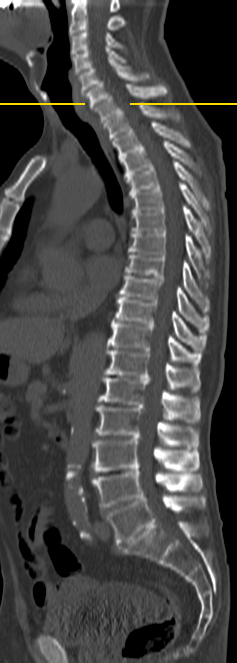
Sagittal CT along the spine; the yellow line, broken over the vertebra, marks the level of the next picture.
The slice is at C7.
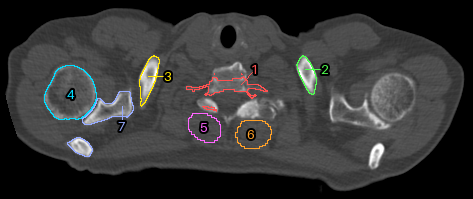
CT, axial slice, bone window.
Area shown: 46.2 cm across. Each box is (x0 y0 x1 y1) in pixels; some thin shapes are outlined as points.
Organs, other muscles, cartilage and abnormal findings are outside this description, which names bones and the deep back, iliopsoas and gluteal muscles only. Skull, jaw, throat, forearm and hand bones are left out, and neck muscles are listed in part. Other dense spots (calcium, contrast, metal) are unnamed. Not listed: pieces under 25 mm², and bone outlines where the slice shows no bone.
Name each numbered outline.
1: C7 vertebra
2: left clavicle
3: right clavicle
4: right humerus
5: right deep back muscles
6: left deep back muscles
7: right scapula
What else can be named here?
Part of C6: (214 64 240 72)
Part of T1: (237 100 276 119) and (197 98 217 109) and (224 117 231 122)
Left 1st rib: (264 98 283 108)
Left humerus: (367 72 415 125)
Left scapula: (329 94 391 130) and (368 142 384 168)